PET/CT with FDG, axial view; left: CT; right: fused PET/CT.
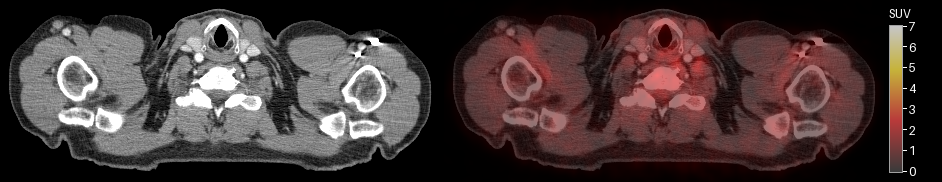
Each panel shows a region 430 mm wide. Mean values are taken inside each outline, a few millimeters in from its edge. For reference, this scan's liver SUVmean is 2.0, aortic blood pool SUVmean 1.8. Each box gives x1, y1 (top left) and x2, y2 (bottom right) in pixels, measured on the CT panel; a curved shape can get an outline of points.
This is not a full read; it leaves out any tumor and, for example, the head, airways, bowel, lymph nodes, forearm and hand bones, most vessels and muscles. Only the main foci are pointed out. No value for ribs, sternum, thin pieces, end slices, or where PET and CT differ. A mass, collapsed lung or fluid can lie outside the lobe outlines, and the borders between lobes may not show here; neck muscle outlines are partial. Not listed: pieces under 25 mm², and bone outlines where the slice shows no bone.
Level of the lower cervical spine.
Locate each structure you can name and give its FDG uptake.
The left thyroid lobe is at x1=240 y1=39 x2=249 y2=51. The right thyroid lobe is at x1=187 y1=37 x2=202 y2=51. Left deep back muscles (part) x1=224 y1=108 x2=251 y2=138: SUVmean 0.8. Right deep back muscles (part) x1=181 y1=107 x2=209 y2=135: SUVmean 1.0. Left clavicle x1=320 y1=113 x2=346 y2=137: SUVmean 1.3. Right clavicle, x1=95 y1=108 x2=124 y2=131, SUVmean 1.0. Left humerus, x1=342 y1=65 x2=385 y2=114, SUVmean 0.8. The right humerus is at x1=58 y1=56 x2=97 y2=103, SUVmean 1.0. Left scapula, x1=346 y1=116 x2=381 y2=138, SUVmean 0.5. Right scapula, x1=60 y1=104 x2=95 y2=126, SUVmean 0.8. Vertebrae (parts of two levels), x1=192 y1=67 x2=238 y2=89 and x1=178 y1=90 x2=209 y2=104 and x1=227 y1=95 x2=260 y2=109 and x1=193 y1=98 x2=211 y2=106 and x1=226 y1=102 x2=235 y2=106, SUVmean 2.0.